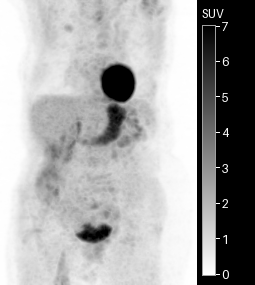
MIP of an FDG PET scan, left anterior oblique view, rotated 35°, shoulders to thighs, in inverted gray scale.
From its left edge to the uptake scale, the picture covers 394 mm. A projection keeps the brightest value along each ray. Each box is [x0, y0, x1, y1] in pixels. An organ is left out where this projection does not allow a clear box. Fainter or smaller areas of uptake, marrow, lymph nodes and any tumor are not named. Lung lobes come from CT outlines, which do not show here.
The heart is at [62, 56, 135, 105], peak over SUV 7, where the scale ends. The liver is at [28, 95, 138, 158], projected value about SUV 2.3. Spleen, [121, 98, 156, 128], projected value about SUV 1.7. Stomach [76, 98, 131, 158]: peak over SUV 7, where the scale ends. Right kidney [47, 113, 86, 171]: peak SUV 4.6 in this picture. The urinary bladder is at [72, 220, 114, 248], peak over SUV 7, where the scale ends.
A focus of increased uptake lies in the chest, left of the midline, at [95, 15, 103, 23]; peak SUV 3.6 in this picture. There is a focus of increased uptake in the lower neck or upper chest, left of the midline (peak SUV 3.3 in this picture), at [140, 0, 150, 6].